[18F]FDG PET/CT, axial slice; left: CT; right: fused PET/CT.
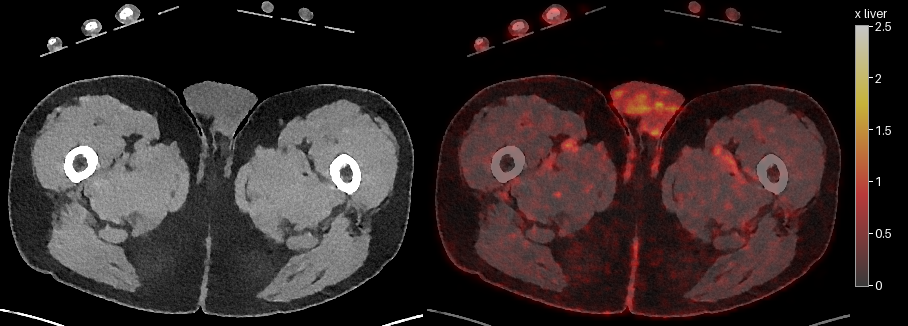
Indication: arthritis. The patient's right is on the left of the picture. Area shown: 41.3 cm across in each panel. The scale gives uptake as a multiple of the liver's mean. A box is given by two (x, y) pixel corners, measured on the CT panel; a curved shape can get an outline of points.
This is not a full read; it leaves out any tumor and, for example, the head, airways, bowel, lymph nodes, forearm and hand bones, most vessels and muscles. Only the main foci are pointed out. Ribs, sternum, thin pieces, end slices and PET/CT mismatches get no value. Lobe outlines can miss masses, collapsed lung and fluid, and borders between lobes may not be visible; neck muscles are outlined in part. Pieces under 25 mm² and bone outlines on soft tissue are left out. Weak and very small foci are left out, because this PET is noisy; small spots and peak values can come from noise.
Level of the upper thighs, below the pelvic bones.
The left gluteus maximus is at (279, 220)-(365, 294), mean uptake 0.2 times the liver's. The right gluteus maximus is at (55, 204)-(131, 283), mean uptake 0.2 times the liver's. Left femur, (330, 152)-(361, 193), mean uptake 0.2 times the liver's. Right femur, (63, 145)-(97, 182), mean uptake 0.2 times the liver's.